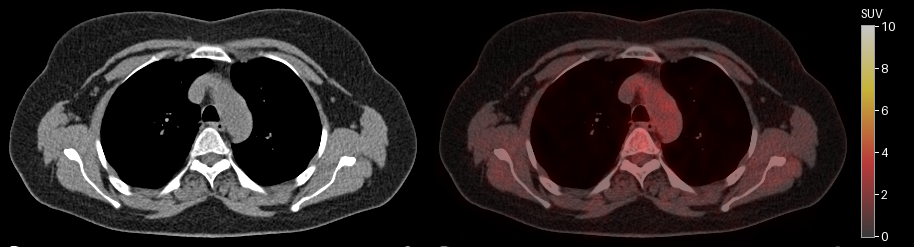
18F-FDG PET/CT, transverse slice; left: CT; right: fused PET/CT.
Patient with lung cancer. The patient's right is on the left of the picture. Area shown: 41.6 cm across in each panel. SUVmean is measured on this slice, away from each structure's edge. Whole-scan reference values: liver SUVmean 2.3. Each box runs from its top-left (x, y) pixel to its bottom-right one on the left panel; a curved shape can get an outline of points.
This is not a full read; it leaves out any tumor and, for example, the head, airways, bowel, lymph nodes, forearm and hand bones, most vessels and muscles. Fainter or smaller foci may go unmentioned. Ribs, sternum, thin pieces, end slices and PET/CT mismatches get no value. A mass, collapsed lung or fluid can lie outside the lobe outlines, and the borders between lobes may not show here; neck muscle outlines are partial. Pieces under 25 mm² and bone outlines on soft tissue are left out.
Thoracic level.
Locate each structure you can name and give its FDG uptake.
| Structure | Location | Uptake |
|---|---|---|
| left upper lobe | (231, 59) to (320, 184) | SUVmean about 0.5, well below the liver |
| right upper lobe | (102, 59) to (210, 187) | SUVmean about 0.4, well below the liver |
| aorta | (213, 82) to (250, 138) | SUVmean about 2.1, similar to the liver |
| left deep back muscles | (216, 174) to (246, 198) | SUVmean about 0.8 |
| right deep back muscles | (177, 174) to (206, 198) | SUVmean about 1.0 |
| left scapula | outline (344, 156) (353, 157) (355, 160) (351, 165) (342, 166) (326, 188) (304, 200) (294, 210) (292, 207) (296, 203) (304, 197) (312, 195) (331, 180) (340, 159) | - |
| right scapula | outline (70, 148) (78, 154) (84, 173) (89, 180) (103, 194) (114, 200) (118, 204) (117, 206) (97, 191) (84, 177) (79, 164) (64, 153) (64, 150) | - |
| sternum | (193, 46) to (228, 60) | - |
| vertebrae (parts of two levels) | (193, 128) to (226, 155) and (193, 160) to (203, 164) and (219, 160) to (227, 163) and (191, 164) to (227, 184) | SUVmean about 2.5 |
| right ribs | (125, 56) to (156, 79) and (97, 142) to (106, 167) and (161, 170) to (185, 193) and (110, 177) to (130, 193) | - |
| left ribs | (267, 55) to (296, 73) and (319, 130) to (326, 156) and (227, 151) to (263, 192) and (297, 167) to (313, 184) | - |